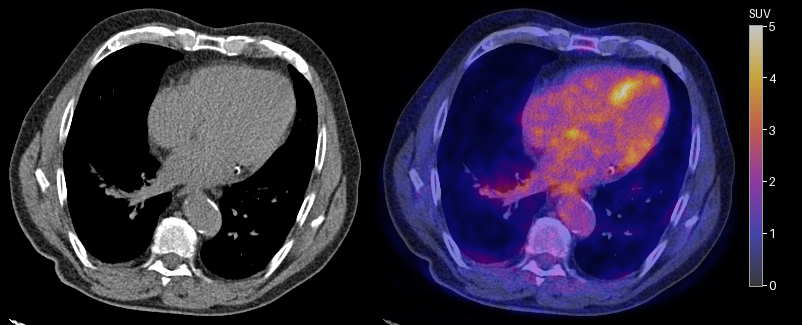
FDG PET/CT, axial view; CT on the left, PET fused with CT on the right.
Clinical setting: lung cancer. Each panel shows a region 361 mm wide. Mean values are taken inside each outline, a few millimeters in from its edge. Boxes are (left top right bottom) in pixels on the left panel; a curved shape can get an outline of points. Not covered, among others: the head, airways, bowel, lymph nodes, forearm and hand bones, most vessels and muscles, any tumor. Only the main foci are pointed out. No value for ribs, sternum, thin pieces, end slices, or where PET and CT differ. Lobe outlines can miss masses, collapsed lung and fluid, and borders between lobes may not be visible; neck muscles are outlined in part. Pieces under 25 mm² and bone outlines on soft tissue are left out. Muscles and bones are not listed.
Chest.
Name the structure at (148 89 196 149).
Right atrium, SUVmean about 2.3.
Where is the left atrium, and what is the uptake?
At (166 139 233 185); SUVmean about 2.4.
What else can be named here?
Myocardium: outline 271,73 284,76 292,84 296,98 295,114 281,145 265,163 255,169 237,171 234,166 259,155 276,134 288,109 288,90 279,81 268,81 254,89 228,117 211,123 206,123 206,119 240,87; SUVmean about 3.1
Left ventricle: (205 82 288 165); SUVmean about 2.4
Right lower lobe: (63 122 170 263); SUVmean about 0.9
Aorta: (185 195 222 237); SUVmean about 2.0
Left lower lobe: (202 158 313 280); SUVmean about 0.8
Left upper lobe: outline 289,67 308,82 315,99 315,157 313,163 301,157 279,158 262,169 285,145 299,109; SUVmean about 0.7
Right ventricle: (179 64 270 120); SUVmean about 2.3
Right middle lobe: (69 44 181 143); SUVmean about 0.5